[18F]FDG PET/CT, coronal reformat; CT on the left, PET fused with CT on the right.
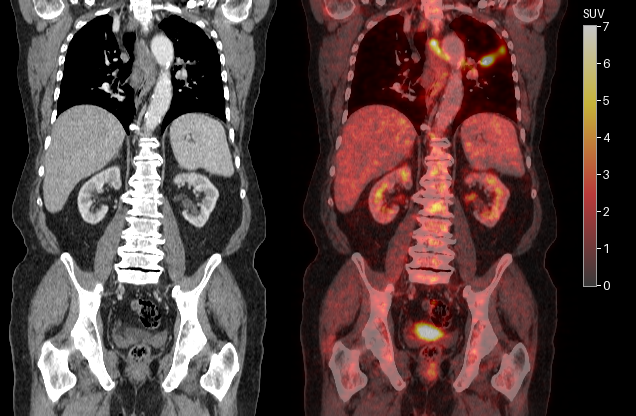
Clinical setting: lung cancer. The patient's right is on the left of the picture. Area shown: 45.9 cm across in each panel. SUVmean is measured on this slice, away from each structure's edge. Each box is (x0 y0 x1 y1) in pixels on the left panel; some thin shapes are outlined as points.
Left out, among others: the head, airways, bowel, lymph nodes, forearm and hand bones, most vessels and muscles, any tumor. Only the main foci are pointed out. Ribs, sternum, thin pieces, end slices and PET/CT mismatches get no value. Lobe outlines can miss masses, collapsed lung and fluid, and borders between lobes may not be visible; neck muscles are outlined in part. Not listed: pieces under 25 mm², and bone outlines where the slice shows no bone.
The plane lies in the back part of the trunk.
| Structure | Location | Uptake |
|---|---|---|
| right adrenal gland | (113 154 119 158) | - |
| urinary bladder | (125 328 145 338) | peak above SUV 7, the top of the scale |
| left kidney | (172 172 218 226) | SUVmean 2.6 |
| right kidney | (77 167 121 224) | SUVmean 2.7 |
| liver | (43 105 124 213) | SUVmean 2.1 |
| left lower lobe | (162 52 224 132) and (182 54 191 61) | SUVmean 0.8 |
| right lower lobe | (57 73 134 134) | SUVmean 0.6 |
| left upper lobe | (158 15 209 57) | SUVmean 0.8 |
| right upper lobe | (64 15 119 76) and (118 60 120 63) | SUVmean 0.6 |
| spleen | (169 114 232 177) | SUVmean 2.0 |
| aorta | (145 36 173 128) | SUVmean 1.6 |
| left gluteus medius | (207 262 241 338) | SUVmean 0.8 |
| right gluteus medius | (31 259 67 346) | SUVmean 1.1 |
| left gluteus minimus | outline 200,292 204,292 204,316 215,334 215,340 208,336 200,323 197,308 | SUVmean 0.8 |
| right gluteus minimus | outline 71,287 76,290 79,300 77,319 67,336 52,342 49,337 58,334 63,329 68,318 | SUVmean 1.0 |
| left iliopsoas | outline 163,202 167,202 171,210 182,247 183,276 191,274 200,266 203,270 203,274 191,288 182,288 176,277 169,271 164,258 165,234 162,228 164,214 161,209 | SUVmean 0.8 |
| right iliopsoas | outline 119,204 124,210 124,220 119,232 119,243 116,247 114,261 107,273 93,285 93,288 84,288 78,280 74,267 75,262 79,264 82,270 87,272 94,271 96,267 94,265 96,251 | SUVmean 1.2 |
| left ilium, acetabulum and ischium | outline 213,253 220,255 220,261 215,264 203,288 199,290 195,304 195,318 204,337 203,344 189,358 184,378 171,391 164,391 162,382 171,370 181,323 181,315 175,297 177,289 182,292 193,289 200,282 204,274 205,264 | SUVmean 1.6 |
| right ilium, acetabulum and ischium | outline 62,253 68,253 74,274 84,289 93,290 97,283 100,283 100,289 98,290 100,301 95,311 95,327 100,339 102,363 107,376 112,380 111,389 102,387 94,373 91,372 87,358 75,344 72,332 80,314 80,296 68,273 68,268 61,258 | SUVmean 1.5 |
| sacrum | (117 270 159 284) | SUVmean 2.4 |
| left clavicle | (188 0 194 5) | - |
| right clavicle | (85 0 93 5) | - |
| left femur | (200 343 238 400) and (193 339 204 351) | SUVmean 1.0 |
| right femur | (38 335 83 402) | SUVmean 1.1 |
| left humerus | (222 0 251 21) | SUVmean 1.0 |
| right humerus | (33 0 63 20) | SUVmean 0.8 |
| left scapula | (208 0 215 6) | - |
| right scapula | (70 0 76 3) | - |
| vertebrae (parts of 11 levels) | (129 0 150 5) and (132 2 151 18) and (138 19 149 29) and (129 126 138 130) and (141 139 157 143) and (134 144 161 162) and (129 161 160 181) and (128 182 161 198) and (127 199 160 216) and (122 217 160 237) and (118 234 164 254) and (117 253 162 269) | SUVmean 2.5 |
| right ribs | (96 9 109 14) and (76 21 85 27) and (68 34 72 40) and (61 45 65 51) and (59 56 64 65) and (56 71 61 80) and (54 88 59 100) and (52 111 56 121) and (45 137 50 149) and (40 167 42 175) and (37 197 41 203) | - |
| left ribs | (167 4 179 10) and (196 21 203 27) and (211 30 215 36) and (216 41 220 50) and (219 54 223 65) and (221 71 225 81) and (223 86 228 100) and (225 107 229 121) and (230 129 232 141) and (235 157 238 168) and (240 189 244 198) | - |
On PET there is increased uptake at (197 180 202 183) and (205 189 209 192), in or next to the left kidney (brightest of these: peak SUV 4.2 in this picture). On PET there is increased uptake at (85 189 91 198) and (110 171 115 179), in or next to the right kidney (highest among them: peak SUV 5.2 in this picture).
A focus of increased uptake lies in the left lung field, in or next to the left lower lobe, at (188 45 214 66); peak above SUV 7, the top of the scale. Focal uptake in the chest, near the midline, next to the aorta, at (137 37 156 59): peak above SUV 7, the top of the scale. A focus of increased uptake lies in the chest, left of the midline, next to the aorta and the left lower lobe, at (172 62 184 72); peak SUV 4.0 in this picture. A focus of increased uptake lies in the chest, near the midline, at (148 71 154 80); peak SUV 3.6 in this picture. Focal uptake in the chest, near the midline, at (143 82 150 85): peak SUV 3.4 in this picture.